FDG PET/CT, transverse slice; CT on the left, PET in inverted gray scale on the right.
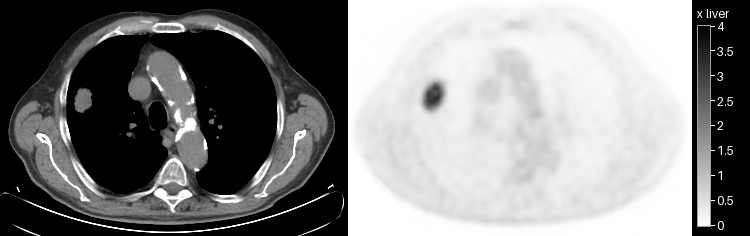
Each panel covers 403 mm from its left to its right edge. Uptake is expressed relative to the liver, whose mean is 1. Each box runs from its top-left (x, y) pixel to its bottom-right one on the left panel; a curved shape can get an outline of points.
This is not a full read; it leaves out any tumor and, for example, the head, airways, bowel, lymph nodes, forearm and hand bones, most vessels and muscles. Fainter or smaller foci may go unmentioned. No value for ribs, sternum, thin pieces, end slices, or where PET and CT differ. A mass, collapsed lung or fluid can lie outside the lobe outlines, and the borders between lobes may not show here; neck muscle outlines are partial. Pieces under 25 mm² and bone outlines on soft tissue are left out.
The slice passes through the chest.
Left lower lobe (197, 157) to (261, 194): mean uptake 0.3 times the liver's. Left upper lobe, (151, 31) to (277, 160), mean uptake 0.2 times the liver's. Right upper lobe, (66, 35) to (167, 192), mean uptake 0.3 times the liver's. Aorta, (147, 53) to (192, 117) and (178, 130) to (206, 170), mean uptake 0.7 times the liver's. Left deep back muscles (178, 199) to (205, 212): mean uptake 0.4 times the liver's. The right deep back muscles are at (138, 198) to (167, 211), mean uptake 0.4 times the liver's. Left scapula: outline (299, 131) (305, 131) (305, 133) (295, 144) (295, 153) (291, 162) (268, 184) (266, 195) (255, 196) (288, 163) (293, 153) (294, 136). Right scapula at outline (37, 134) (43, 134) (48, 137) (55, 164) (68, 180) (81, 190) (88, 201) (82, 200) (80, 192) (57, 170) (51, 160) (49, 146) (41, 141). Sternum at (153, 23) to (183, 32). Vertebrae (parts of two levels) (159, 158) to (186, 185) and (157, 189) to (165, 193) and (154, 191) to (191, 208): mean uptake 0.7 times the liver's. Right ribs: (97, 29) to (121, 43) and (60, 75) to (69, 104) and (61, 122) to (70, 145) and outline (75, 164) (78, 164) (91, 179) (94, 183) (94, 188) (100, 195) (96, 194) (83, 182) (74, 166) and (138, 183) to (157, 195). Left ribs at (218, 26) to (256, 52) and (277, 105) to (282, 137) and (252, 162) to (269, 186) and (214, 195) to (238, 202).
Focal uptake in the right lung field, in or next to the right upper lobe, at (75, 82) to (95, 110): peak uptake 3.3 times the liver's mean.